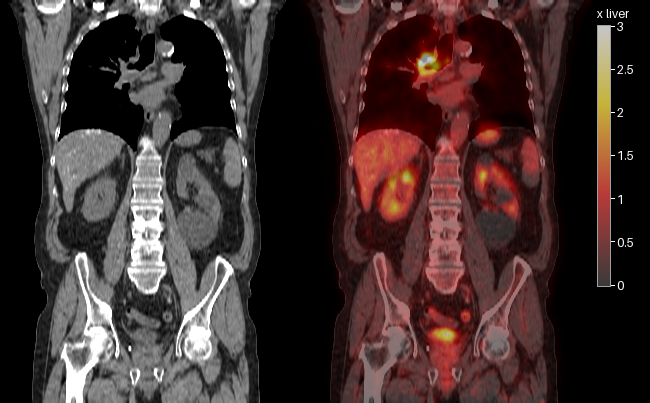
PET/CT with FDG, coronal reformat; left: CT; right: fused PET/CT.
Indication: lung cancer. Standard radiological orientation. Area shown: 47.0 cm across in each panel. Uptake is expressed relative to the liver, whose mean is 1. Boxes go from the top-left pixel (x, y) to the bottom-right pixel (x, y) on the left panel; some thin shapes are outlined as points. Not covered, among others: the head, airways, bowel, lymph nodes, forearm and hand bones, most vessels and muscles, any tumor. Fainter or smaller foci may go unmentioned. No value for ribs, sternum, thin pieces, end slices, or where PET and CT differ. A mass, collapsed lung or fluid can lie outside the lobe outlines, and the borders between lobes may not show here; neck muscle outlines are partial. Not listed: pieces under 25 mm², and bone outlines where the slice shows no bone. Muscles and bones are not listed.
The plane lies in the middle of the trunk.
Right adrenal gland at (118, 153) to (124, 168). The urinary bladder is at (130, 331) to (153, 340), peak uptake 2.7 times the liver's mean. Left kidney, (176, 156) to (221, 230), mean uptake 0.7 times the liver's. Right kidney, (82, 178) to (115, 221), mean uptake 1.3 times the liver's. Liver (56, 128) to (123, 211): here 1.1 times the whole liver's mean. Left lower lobe, (170, 97) to (235, 140), mean uptake 0.2 times the liver's. The right lower lobe is at (59, 72) to (142, 149), mean uptake 0.3 times the liver's. Right middle lobe at (81, 69) to (115, 83). The left upper lobe is at (162, 16) to (229, 102), mean uptake 0.2 times the liver's. Right upper lobe, (70, 16) to (140, 77), mean uptake 0.3 times the liver's. The pancreas is at (206, 153) to (210, 161). Spleen, (222, 137) to (241, 186), mean uptake 0.7 times the liver's. Stomach, (176, 131) to (199, 146), mean uptake 1.1 times the liver's. Left atrium (137, 84) to (162, 105): mean uptake 0.8 times the liver's. Aorta, (153, 109) to (171, 143) and (158, 41) to (171, 52), mean uptake 0.7 times the liver's. The left iliac vein is at (163, 284) to (171, 293). The portal and splenic vein is at (198, 150) to (202, 152). Pulmonary artery (123, 72) to (152, 80) and (162, 66) to (177, 77): mean uptake 0.8 times the liver's.
On PET there is increased uptake at (139, 331) to (154, 340), in or next to the urinary bladder (peak uptake 2.7 times the liver's mean). On PET there is increased uptake at (183, 172) to (186, 177), in or next to the left kidney (peak uptake 2.3 times the liver's mean). Increased uptake in or close to the right kidney lies at (105, 172) to (112, 180); peak uptake 2.8 times the liver's mean.
A focus of increased uptake lies in the chest, right of the midline, next to the pulmonary artery and the right upper lobe, at (118, 50) to (142, 74); peak over 3 x liver, where the scale ends. There is a focus of increased uptake in the chest, near the midline (peak uptake 1.7 times the liver's mean), at (147, 59) to (151, 65).